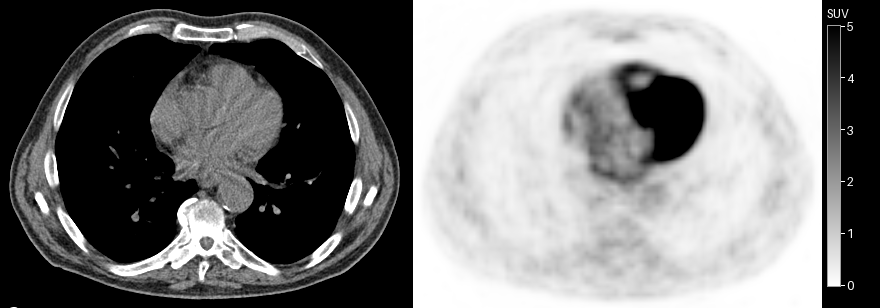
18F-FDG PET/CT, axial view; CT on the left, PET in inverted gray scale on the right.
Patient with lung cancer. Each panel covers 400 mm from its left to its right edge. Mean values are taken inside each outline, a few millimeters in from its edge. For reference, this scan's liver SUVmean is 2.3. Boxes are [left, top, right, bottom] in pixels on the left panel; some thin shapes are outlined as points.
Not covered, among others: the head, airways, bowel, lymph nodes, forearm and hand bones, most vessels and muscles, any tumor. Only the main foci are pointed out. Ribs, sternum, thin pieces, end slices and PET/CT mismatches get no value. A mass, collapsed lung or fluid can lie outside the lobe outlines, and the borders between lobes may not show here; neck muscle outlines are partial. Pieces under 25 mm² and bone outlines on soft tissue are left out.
The slice passes through the chest.
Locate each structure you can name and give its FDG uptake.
[{"structure": "left lower lobe", "location": "[235, 138, 354, 263]", "uptake": "SUVmean 0.5, well below the liver"}, {"structure": "right lower lobe", "location": "[56, 98, 195, 262]", "uptake": "SUVmean 0.5, well below the liver"}, {"structure": "right middle lobe", "location": "[70, 47, 194, 128]", "uptake": "SUVmean 0.4, well below the liver"}, {"structure": "left upper lobe", "location": "outline 264,39 282,42 329,79 342,104 349,137 326,138 280,160 261,160 281,140 281,132 286,126 286,99 254,64 212,52 210,47 213,44 251,44", "uptake": "SUVmean 0.5, well below the liver"}, {"structure": "right upper lobe", "location": "[116, 35, 198, 71]", "uptake": "SUVmean 0.3, well below the liver"}, {"structure": "myocardium", "location": "[224, 84, 285, 157]", "uptake": "above SUV 5, the top of the scale"}, {"structure": "left atrium", "location": "[176, 126, 242, 174]", "uptake": "SUVmean 2.3, similar to the liver"}, {"structure": "right atrium", "location": "[147, 79, 186, 143]", "uptake": "SUVmean 2.4, similar to the liver"}, {"structure": "left ventricle", "location": "[216, 99, 271, 145]", "uptake": "above SUV 5, the top of the scale"}, {"structure": "right ventricle", "location": "[201, 61, 254, 98]", "uptake": "SUVmean 3.9, above the liver"}, {"structure": "aorta", "location": "[216, 176, 252, 212] and [183, 90, 212, 126]", "uptake": "SUVmean 1.9, below the liver"}, {"structure": "left deep back muscles", "location": "[209, 263, 255, 283]", "uptake": "SUVmean 0.8"}, {"structure": "right deep back muscles", "location": "[158, 261, 197, 283]", "uptake": "SUVmean 0.8"}, {"structure": "left scapula", "location": "[364, 187, 376, 206]"}, {"structure": "right scapula", "location": "[36, 193, 48, 213]"}, {"structure": "sternum", "location": "[177, 24, 232, 40]"}, {"structure": "vertebrae (parts of two levels)", "location": "outline 220,218 223,218 221,242 235,254 238,268 227,265 215,253 194,253 186,262 173,268 171,260 174,255 191,242 190,221 196,226 213,226 and [199, 261, 207, 277]", "uptake": "SUVmean 1.4"}, {"structure": "right ribs", "location": "[55, 87, 71, 129] and [46, 153, 58, 186] and outline 58,210 61,210 74,222 83,236 83,246 86,251 73,240 64,228 and outline 182,229 187,232 188,240 162,266 135,274 112,271 113,267 132,266 160,253"}, {"structure": "left ribs", "location": "[293, 45, 322, 68] and [346, 106, 359, 143] and [344, 179, 360, 214] and outline 227,230 275,272 268,273 245,264 225,242 and outline 335,235 339,235 339,240 334,248 319,262 306,268 307,264 312,262 313,252 319,249 327,239"}]